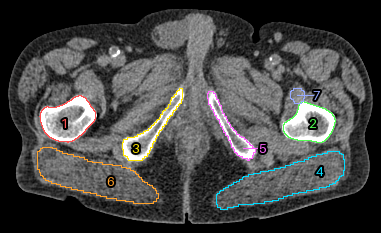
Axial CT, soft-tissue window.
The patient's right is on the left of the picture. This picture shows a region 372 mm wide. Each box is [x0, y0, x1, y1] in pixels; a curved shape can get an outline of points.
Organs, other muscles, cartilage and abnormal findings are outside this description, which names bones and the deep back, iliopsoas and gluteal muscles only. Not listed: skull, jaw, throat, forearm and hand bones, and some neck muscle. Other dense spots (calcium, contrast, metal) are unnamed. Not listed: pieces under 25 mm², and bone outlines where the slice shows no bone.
Pelvis.
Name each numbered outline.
1: right femur
2: left femur
3: right ischiopubic ramus and ischium
4: left gluteus maximus
5: left ischiopubic ramus and ischium
6: right gluteus maximus
7: left iliopsoas muscle
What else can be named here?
Right iliopsoas muscle: [76, 71, 101, 98]